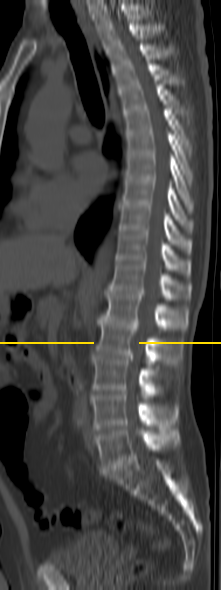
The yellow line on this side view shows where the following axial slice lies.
Level: L2.
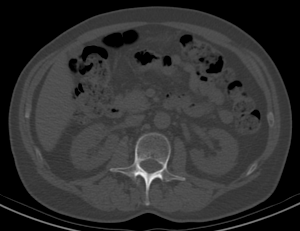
CT, axial slice, bone window.
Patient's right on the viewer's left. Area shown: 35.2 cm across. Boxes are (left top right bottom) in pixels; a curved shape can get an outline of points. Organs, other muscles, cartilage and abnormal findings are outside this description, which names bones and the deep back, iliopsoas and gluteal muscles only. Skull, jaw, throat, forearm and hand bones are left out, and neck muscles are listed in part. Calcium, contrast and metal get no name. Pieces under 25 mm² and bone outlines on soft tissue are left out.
On this slice:
- L2 vertebra: outline 149,133 161,134 166,138 170,152 165,167 171,174 184,179 165,181 155,177 148,186 148,204 145,204 144,178 139,174 132,178 110,169 129,167 135,160 138,139
- Left 10th rib: (268 118 273 126)
- Left 11th rib: (247 163 256 174)
- Right 11th rib: (36 152 41 160)
- Left deep back muscles: (152 182 208 210)
- Right deep back muscles: (84 176 143 210)
- Left psoas: (172 140 184 170)
- Right psoas: (112 139 127 165)